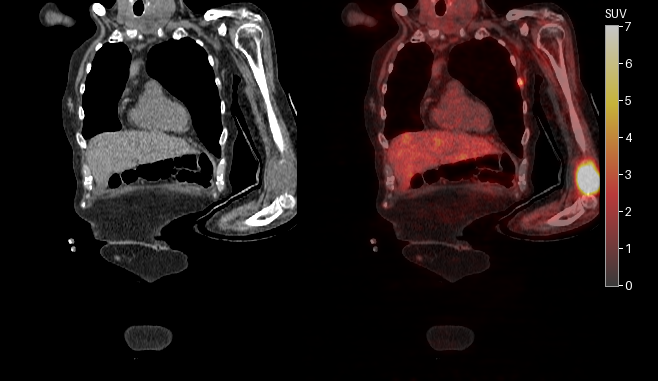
18F-FDG PET/CT, coronal reformat; left: CT; right: fused PET/CT.
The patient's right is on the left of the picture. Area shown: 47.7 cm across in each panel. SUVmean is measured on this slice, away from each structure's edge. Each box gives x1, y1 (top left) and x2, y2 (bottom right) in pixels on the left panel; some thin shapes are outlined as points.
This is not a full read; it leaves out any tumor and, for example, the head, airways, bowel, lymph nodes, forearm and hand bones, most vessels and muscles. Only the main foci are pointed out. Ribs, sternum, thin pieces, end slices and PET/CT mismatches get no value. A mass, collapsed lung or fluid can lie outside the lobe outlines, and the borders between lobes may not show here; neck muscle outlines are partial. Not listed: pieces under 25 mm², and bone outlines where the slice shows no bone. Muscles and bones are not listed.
The plane lies in the front part of the trunk.
Structures:
Liver: x1=86 y1=131 x2=192 y2=187; mean SUV 2.2
Lower lobe of the left lung: x1=216 y1=150 x2=220 y2=155
Middle lobe of the right lung: x1=82 y1=94 x2=120 y2=136; mean SUV 0.3
Upper lobe of the left lung: x1=146 y1=38 x2=221 y2=153; mean SUV 0.3
Upper lobe of the right lung: x1=82 y1=43 x2=129 y2=102; mean SUV 0.3
Left lobe of the thyroid: x1=138 y1=8 x2=148 y2=25
Right lobe of the thyroid: x1=127 y1=2 x2=137 y2=25
Heart muscle: x1=161 y1=99 x2=191 y2=132; mean SUV 1.2
Right atrium: x1=122 y1=90 x2=126 y2=95
Left ventricle: x1=169 y1=107 x2=187 y2=129; mean SUV 1.2
Right ventricle: x1=129 y1=86 x2=170 y2=132; mean SUV 1.4
Aorta: x1=129 y1=62 x2=140 y2=80
Pulmonary artery: x1=144 y1=79 x2=160 y2=89
There is a focus of increased uptake at the edge of the left humerus (peak above the display maximum of SUV 7), at x1=274 y1=161 x2=297 y2=194.